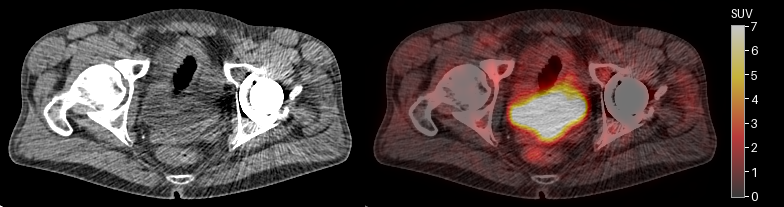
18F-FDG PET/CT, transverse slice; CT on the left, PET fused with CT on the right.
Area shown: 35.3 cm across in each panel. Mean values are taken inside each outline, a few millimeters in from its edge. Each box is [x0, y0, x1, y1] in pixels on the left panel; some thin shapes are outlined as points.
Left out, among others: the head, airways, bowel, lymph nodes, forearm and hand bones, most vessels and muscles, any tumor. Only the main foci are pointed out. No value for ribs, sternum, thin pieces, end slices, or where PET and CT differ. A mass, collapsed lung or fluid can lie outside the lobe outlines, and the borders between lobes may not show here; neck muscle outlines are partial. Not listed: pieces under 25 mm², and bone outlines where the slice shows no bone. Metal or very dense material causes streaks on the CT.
Pelvis.
The urinary bladder is at [144, 81, 216, 122] and [163, 47, 178, 61], peak over SUV 7, where the scale ends. Left external iliac or femoral artery: [244, 40, 255, 49]. Right external iliac or femoral artery at [114, 34, 124, 42]. Left external iliac or femoral vein: [233, 44, 246, 56]. Right external iliac or femoral vein: [124, 38, 135, 49]. Left gluteus maximus outline 328,130 337,130 340,135 340,146 329,156 281,163 229,182 213,183 205,179 211,172 233,161 290,141 317,137: SUVmean about 0.4. Right gluteus maximus outline 33,126 40,127 51,137 75,138 120,152 153,172 157,180 152,185 144,185 90,163 30,154 24,148 24,137: SUVmean about 0.4. The left iliopsoas is at [253, 41, 284, 62], SUVmean about 0.7. The right iliopsoas is at [79, 35, 118, 56], SUVmean about 0.6. Left hip bone, [224, 63, 275, 149], SUVmean about 1.1. Right hip bone around the acetabulum outline 119,60 149,60 146,73 133,83 126,115 130,140 127,145 88,116 94,110 113,106 118,99 125,82 125,78 114,71 114,63: SUVmean about 1.2. The coccyx or lowest sacrum is at [170, 175, 192, 183]. Left femur, [249, 77, 283, 114], SUVmean about 0.1. Right femur [43, 64, 125, 135]: SUVmean about 0.5.
On PET there is increased uptake at [145, 83, 221, 140], in or next to the urinary bladder (peak over SUV 7, where the scale ends).